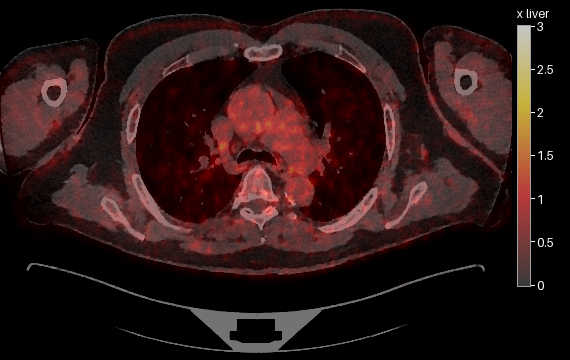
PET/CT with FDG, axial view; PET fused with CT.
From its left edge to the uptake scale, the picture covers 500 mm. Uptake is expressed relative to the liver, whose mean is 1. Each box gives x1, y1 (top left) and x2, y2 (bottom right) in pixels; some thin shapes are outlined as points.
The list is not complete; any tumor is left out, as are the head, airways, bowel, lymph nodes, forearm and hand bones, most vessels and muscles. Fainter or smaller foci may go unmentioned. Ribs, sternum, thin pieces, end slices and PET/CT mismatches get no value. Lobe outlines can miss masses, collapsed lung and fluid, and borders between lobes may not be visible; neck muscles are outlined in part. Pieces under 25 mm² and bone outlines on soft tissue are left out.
Thoracic level.
| Structure | Location | Uptake |
|---|---|---|
| left lower lobe | x1=301 y1=189 x2=360 y2=220 | mean uptake 0.2 times the liver's |
| left upper lobe | x1=282 y1=51 x2=386 y2=197 | mean uptake 0.2 times the liver's |
| right upper lobe | x1=135 y1=60 x2=257 y2=222 | mean uptake 0.3 times the liver's |
| aorta | x1=229 y1=86 x2=272 y2=131 and x1=285 y1=177 x2=314 y2=205 | mean uptake 0.8 times the liver's |
| pulmonary artery | x1=261 y1=104 x2=314 y2=176 | mean uptake 0.9 times the liver's |
| left deep back muscles | x1=266 y1=218 x2=305 y2=243 | mean uptake 0.4 times the liver's |
| right deep back muscles | x1=217 y1=220 x2=257 y2=242 | mean uptake 0.4 times the liver's |
| left humerus | x1=454 y1=68 x2=478 y2=95 | mean uptake 0.2 times the liver's |
| right humerus | x1=41 y1=77 x2=66 y2=105 | mean uptake 0.3 times the liver's |
| left scapula | outline 422,182 427,186 423,196 410,206 397,224 387,228 387,223 404,213 411,191 414,186 | - |
| right scapula | outline 104,197 114,200 128,224 143,235 142,239 130,233 122,222 113,219 104,210 101,205 | mean uptake 0.5 times the liver's |
| sternum | x1=244 y1=42 x2=282 y2=60 | - |
| vertebrae (parts of two levels) | x1=239 y1=168 x2=275 y2=202 and x1=242 y1=208 x2=251 y2=211 and outline 273,209 277,211 277,214 270,217 261,230 257,224 239,214 239,211 243,211 245,214 261,215 265,212 271,212 | mean uptake 0.7 times the liver's |
| right ribs | x1=164 y1=55 x2=189 y2=74 and x1=126 y1=101 x2=140 y2=140 and outline 134,172 139,173 146,193 153,200 163,222 158,220 141,200 132,180 and x1=230 y1=197 x2=240 y2=211 | - |
| left ribs | x1=338 y1=46 x2=364 y2=71 and x1=383 y1=101 x2=394 y2=156 and outline 375,186 376,197 356,222 327,233 320,229 348,217 | - |